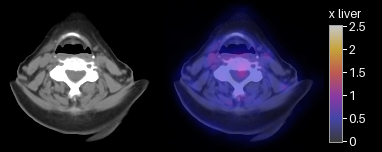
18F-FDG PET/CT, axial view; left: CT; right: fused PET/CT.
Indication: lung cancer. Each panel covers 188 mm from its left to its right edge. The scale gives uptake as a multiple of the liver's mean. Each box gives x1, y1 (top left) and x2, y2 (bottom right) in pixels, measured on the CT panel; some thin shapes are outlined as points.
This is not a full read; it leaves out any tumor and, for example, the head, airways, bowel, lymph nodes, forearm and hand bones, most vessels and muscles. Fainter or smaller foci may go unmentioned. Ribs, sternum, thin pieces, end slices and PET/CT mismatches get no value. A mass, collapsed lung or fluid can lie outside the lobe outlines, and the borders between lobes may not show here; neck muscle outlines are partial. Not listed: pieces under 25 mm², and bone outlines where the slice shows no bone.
The slice passes through the middle of the neck.
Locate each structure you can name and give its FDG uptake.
Structures:
- Cervical vertebra: x1=50 y1=58 x2=97 y2=97